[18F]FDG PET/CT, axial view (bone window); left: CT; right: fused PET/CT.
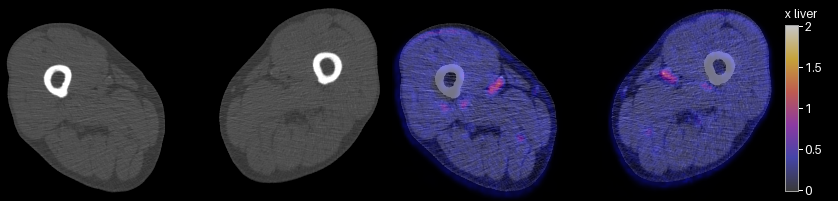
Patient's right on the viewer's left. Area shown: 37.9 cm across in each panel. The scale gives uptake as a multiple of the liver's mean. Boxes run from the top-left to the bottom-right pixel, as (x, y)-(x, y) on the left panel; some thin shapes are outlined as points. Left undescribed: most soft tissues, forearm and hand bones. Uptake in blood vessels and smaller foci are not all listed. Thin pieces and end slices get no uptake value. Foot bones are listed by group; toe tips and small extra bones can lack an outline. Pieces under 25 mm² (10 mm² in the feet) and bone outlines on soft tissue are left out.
Thigh level.
[{"structure": "left femur", "location": "(312, 51)-(342, 85)", "uptake": "about 0.2 x liver"}, {"structure": "right femur", "location": "(43, 63)-(71, 98)", "uptake": "about 0.2 x liver"}]